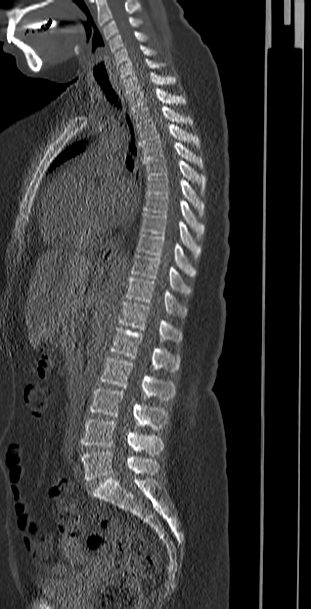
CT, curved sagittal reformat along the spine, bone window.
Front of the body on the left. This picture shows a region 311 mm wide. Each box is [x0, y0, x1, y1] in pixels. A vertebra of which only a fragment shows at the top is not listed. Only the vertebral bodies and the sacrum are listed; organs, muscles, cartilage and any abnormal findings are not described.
The vertebral bodies shown are:
C2: [96, 0, 111, 25] (only partly shown)
C3: [104, 24, 115, 34]
C4: [110, 37, 121, 48]
C5: [115, 52, 126, 62]
C6: [121, 63, 132, 74]
C7: [125, 78, 138, 90]
T1: [129, 93, 144, 107]
T2: [134, 108, 149, 122]
T3: [139, 124, 156, 140]
T4: [143, 143, 161, 158]
T5: [146, 159, 165, 175]
T6: [147, 178, 167, 193]
T7: [146, 194, 167, 212]
T8: [143, 215, 165, 233]
T9: [137, 236, 162, 253]
T10: [132, 257, 158, 276]
T11: [127, 279, 154, 300]
T12: [122, 304, 148, 327]
L1: [113, 329, 142, 356]
L2: [103, 358, 130, 385]
L3: [91, 389, 122, 415]
L4: [83, 419, 112, 444]
L5: [83, 452, 111, 477]
Sacrum and coccyx: [91, 475, 184, 599]